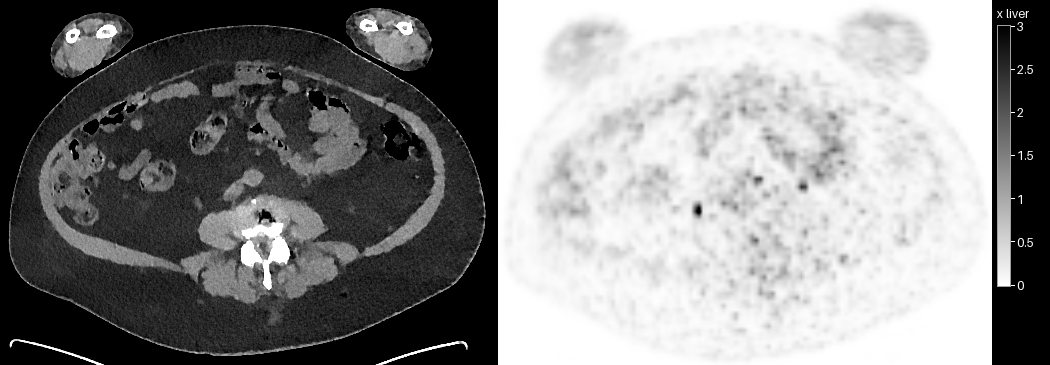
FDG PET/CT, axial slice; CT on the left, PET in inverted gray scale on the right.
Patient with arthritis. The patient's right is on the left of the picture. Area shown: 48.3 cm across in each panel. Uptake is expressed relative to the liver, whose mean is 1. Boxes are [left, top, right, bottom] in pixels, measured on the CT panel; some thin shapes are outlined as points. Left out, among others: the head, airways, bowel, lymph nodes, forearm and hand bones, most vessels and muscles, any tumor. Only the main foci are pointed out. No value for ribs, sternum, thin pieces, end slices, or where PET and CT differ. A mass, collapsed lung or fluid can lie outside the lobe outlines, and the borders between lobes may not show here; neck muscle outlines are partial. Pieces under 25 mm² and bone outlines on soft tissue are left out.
Abdomen.
Outlined structures:
Aorta: [248, 171, 261, 184]
Inferior vena cava: [225, 183, 242, 199]
Left deep back muscles: [275, 249, 332, 296]; mean uptake 0.4 times the liver's
Right deep back muscles: [204, 263, 260, 300]; mean uptake 0.3 times the liver's
Left psoas: [285, 201, 321, 237]; mean uptake 0.4 times the liver's
Right psoas: [202, 212, 232, 248]; mean uptake 0.2 times the liver's
Vertebrae (parts of two levels): outline 279,220 282,220 279,236 287,243 290,254 287,262 283,261 283,249 274,244 276,237 273,234 259,233 250,238 242,234 243,228 256,223 268,226 and [240, 240, 253, 264] and [269, 246, 282, 262] and [246, 249, 259, 265] and [263, 263, 271, 288]
There is also increased uptake at [197, 205, 202, 214] (peak over 3 x liver, where the scale ends), outside the named organs.